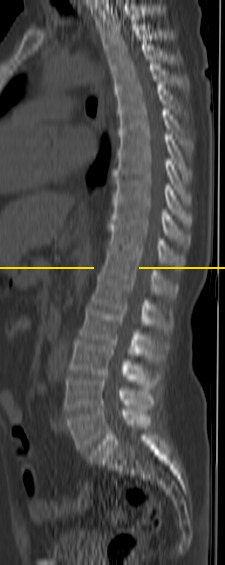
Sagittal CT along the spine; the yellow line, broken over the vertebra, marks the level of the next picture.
The line crosses the T12 vertebral body.
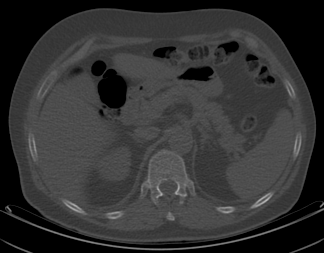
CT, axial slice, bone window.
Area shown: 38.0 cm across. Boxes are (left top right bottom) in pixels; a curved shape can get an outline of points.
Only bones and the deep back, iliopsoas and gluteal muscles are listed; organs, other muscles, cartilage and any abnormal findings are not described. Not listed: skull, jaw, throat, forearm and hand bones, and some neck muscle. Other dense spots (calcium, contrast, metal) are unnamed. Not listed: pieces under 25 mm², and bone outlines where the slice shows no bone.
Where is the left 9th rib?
At (293 134 300 158).
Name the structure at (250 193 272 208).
Left 10th rib.
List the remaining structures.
Part of T11: (166 213 173 220)
Left 11th rib: (216 207 233 212)
Right 10th rib: (63 200 85 214)
T12 vertebra: (147 150 187 202)
Right 11th rib: (106 212 123 218)
Left 12th rib: (188 182 194 194)
Right deep back muscles: (118 201 164 227)
Right 9th rib: (29 135 37 161)
Left 8th rib: (285 81 295 98)
Right 12th rib: (141 183 148 196)
Right 8th rib: (37 79 50 98)
Left deep back muscles: (176 200 222 226)